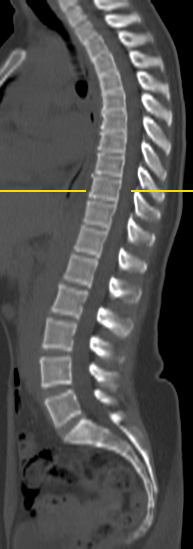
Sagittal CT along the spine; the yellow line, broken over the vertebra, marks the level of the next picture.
The slice is at T10.
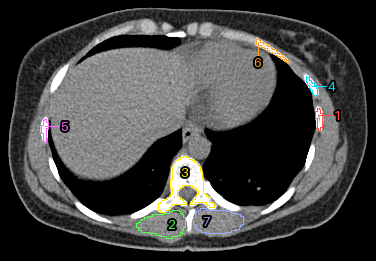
CT, axial slice, soft-tissue window.
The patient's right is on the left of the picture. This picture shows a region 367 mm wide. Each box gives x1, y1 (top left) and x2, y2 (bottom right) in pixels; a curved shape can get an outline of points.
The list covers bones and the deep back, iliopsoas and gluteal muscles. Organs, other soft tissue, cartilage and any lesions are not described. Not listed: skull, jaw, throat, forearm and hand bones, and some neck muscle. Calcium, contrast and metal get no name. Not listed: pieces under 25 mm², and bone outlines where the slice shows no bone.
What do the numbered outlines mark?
1: left rib 7
2: right paraspinal muscles
3: T10
4: left rib 6
5: right rib 7
6: left rib 5
7: left paraspinal muscles
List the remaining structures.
Part of T9: x1=187 y1=210 x2=194 y2=227
Left rib 8: x1=306 y1=146 x2=312 y2=170
Left rib 9: x1=261 y1=189 x2=292 y2=213
Left rib 10: x1=205 y1=182 x2=237 y2=210
Right rib 6: x1=50 y1=66 x2=66 y2=92
Right rib 8: x1=50 y1=159 x2=58 y2=181
Right rib 9: x1=76 y1=203 x2=111 y2=222
Right rib 10: x1=131 y1=197 x2=163 y2=217